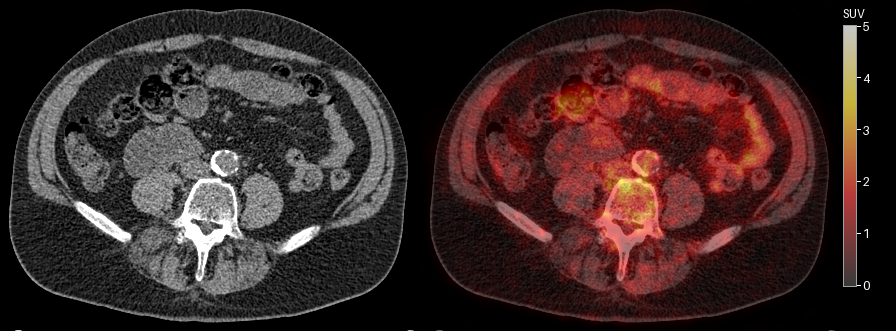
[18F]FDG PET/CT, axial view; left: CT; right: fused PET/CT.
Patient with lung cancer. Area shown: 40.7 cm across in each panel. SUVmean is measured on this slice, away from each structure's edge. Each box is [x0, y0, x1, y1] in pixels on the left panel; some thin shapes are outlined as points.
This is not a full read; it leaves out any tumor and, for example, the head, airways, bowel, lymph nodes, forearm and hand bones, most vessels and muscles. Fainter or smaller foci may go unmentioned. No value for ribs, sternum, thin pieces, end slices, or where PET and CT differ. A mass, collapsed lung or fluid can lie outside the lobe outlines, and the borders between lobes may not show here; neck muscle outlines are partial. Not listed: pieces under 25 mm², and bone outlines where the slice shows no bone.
Level of the iliac crests.
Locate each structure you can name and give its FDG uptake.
| Structure | Location | Uptake |
|---|---|---|
| aorta | [216, 152, 237, 171] | mean SUV 2.2 |
| left paraspinal muscles | [209, 244, 269, 293] | mean SUV 1.0 |
| right paraspinal muscles | [132, 234, 194, 288] | mean SUV 0.7 |
| left psoas muscle | [244, 177, 280, 226] | mean SUV 1.0 |
| right psoas muscle | [133, 170, 177, 214] | mean SUV 1.1 |
| left iliac bone | outline 312,226 320,228 311,239 289,251 280,253 276,251 290,237 | - |
| right iliac bone | outline 73,201 81,201 91,207 131,235 131,239 122,242 105,233 79,213 | mean SUV 1.0 |
| vertebrae (parts of two levels) | [173, 180, 241, 280] and [176, 234, 180, 242] | mean SUV 2.2 |